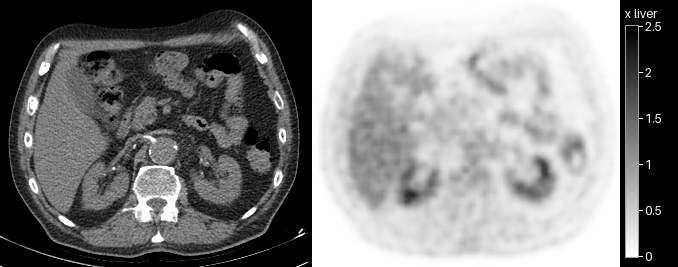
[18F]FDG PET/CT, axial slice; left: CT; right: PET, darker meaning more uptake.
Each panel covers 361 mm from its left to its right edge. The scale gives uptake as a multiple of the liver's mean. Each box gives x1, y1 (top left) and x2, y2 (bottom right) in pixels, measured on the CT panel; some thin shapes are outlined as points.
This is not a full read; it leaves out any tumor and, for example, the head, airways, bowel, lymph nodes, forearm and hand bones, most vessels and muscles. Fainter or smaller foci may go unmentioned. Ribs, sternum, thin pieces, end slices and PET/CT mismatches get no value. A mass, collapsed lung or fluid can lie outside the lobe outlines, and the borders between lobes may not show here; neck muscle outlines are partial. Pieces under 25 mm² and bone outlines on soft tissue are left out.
Abdomen.
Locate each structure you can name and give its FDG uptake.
Outlined structures:
Gallbladder: x1=67 y1=68 x2=98 y2=115; mean uptake 0.6 times the liver's
Left kidney: x1=192 y1=155 x2=240 y2=202; mean uptake 1.4 times the liver's
Right kidney: x1=82 y1=162 x2=129 y2=209; mean uptake 1.4 times the liver's
Liver: x1=34 y1=51 x2=108 y2=213; mean uptake on this slice 1.1 times the whole liver's mean
Pancreas: x1=128 y1=96 x2=156 y2=129; mean uptake 0.6 times the liver's
Aorta: x1=149 y1=137 x2=176 y2=163; mean uptake 0.8 times the liver's
Inferior vena cava: x1=128 y1=135 x2=135 y2=141
Left deep back muscles: x1=166 y1=215 x2=227 y2=243; mean uptake 0.4 times the liver's
Right deep back muscles: x1=87 y1=217 x2=150 y2=244; mean uptake 0.4 times the liver's
Right psoas: x1=129 y1=195 x2=133 y2=201
Vertebrae (parts of two levels): x1=123 y1=166 x2=179 y2=221 and x1=161 y1=213 x2=169 y2=220 and x1=152 y1=233 x2=161 y2=241; mean uptake 0.7 times the liver's
Right ribs: x1=27 y1=97 x2=36 y2=114 and x1=25 y1=133 x2=31 y2=146 and x1=29 y1=179 x2=37 y2=192 and x1=58 y1=215 x2=73 y2=226
Left ribs: x1=274 y1=92 x2=282 y2=108 and x1=280 y1=129 x2=285 y2=141 and x1=274 y1=171 x2=282 y2=185 and x1=243 y1=207 x2=255 y2=218
Increased uptake in or close to the right kidney lies at x1=95 y1=193 x2=102 y2=196; peak uptake 2.2 times the liver's mean.